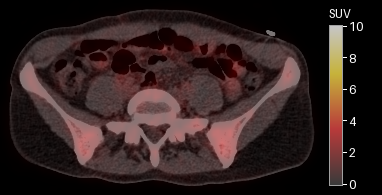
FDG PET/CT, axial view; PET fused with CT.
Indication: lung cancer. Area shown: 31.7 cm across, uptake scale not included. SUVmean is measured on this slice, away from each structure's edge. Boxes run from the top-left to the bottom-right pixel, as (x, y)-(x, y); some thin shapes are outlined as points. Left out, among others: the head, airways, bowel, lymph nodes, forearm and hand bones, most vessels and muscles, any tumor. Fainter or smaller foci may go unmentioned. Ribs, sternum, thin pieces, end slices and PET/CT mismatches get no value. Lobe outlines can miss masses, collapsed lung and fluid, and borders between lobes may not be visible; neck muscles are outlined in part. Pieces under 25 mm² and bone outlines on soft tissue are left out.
The slice passes through the pelvis.
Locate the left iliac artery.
At (182, 83)-(187, 90).
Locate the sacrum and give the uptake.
Outline (146, 112) (171, 112) (181, 119) (206, 119) (208, 123) (194, 134) (186, 132) (183, 140) (169, 135) (157, 150) (157, 160) (153, 161) (142, 137) (126, 140) (123, 131) (115, 134) (106, 126) (109, 122) (128, 122) (135, 113); SUVmean 1.3.
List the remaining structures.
Right iliac artery: (123, 77)-(133, 84)
Left iliacus: outline (263, 86) (267, 86) (267, 89) (247, 109) (231, 118) (220, 118) (219, 114) (229, 106) (235, 105); SUVmean 0.5
Right psoas: (86, 76)-(124, 112); SUVmean 0.5
Right deep back muscles: (96, 143)-(148, 172); SUVmean 0.5
Vertebra: outline (144, 90) (165, 92) (176, 101) (177, 106) (157, 98) (143, 98) (131, 111) (127, 111) (130, 99)
Left gluteus medius: outline (286, 88) (292, 92) (278, 116) (258, 138) (250, 144) (240, 145) (240, 134) (246, 123) (271, 97); SUVmean 0.4
Left deep back muscles: (162, 148)-(213, 173); SUVmean 0.5
Left iliac vein: (169, 88)-(185, 101)
Right gluteus medius: outline (32, 94) (44, 100) (61, 117) (70, 131) (70, 144) (63, 141) (35, 110); SUVmean 0.4
Right iliacus: outline (48, 88) (56, 91) (77, 108) (87, 111) (95, 119) (86, 121) (66, 112) (52, 98)
Left psoas: (185, 76)-(221, 110); SUVmean 0.5
Right ilium: outline (28, 61) (33, 64) (40, 86) (67, 115) (99, 128) (102, 140) (85, 163) (78, 161) (74, 138) (60, 113) (48, 101) (23, 88) (20, 72); SUVmean 1.6
Right iliac vein: (123, 85)-(135, 96)
Left ilium: outline (289, 56) (295, 59) (300, 70) (297, 83) (266, 101) (243, 125) (235, 142) (234, 158) (228, 167) (224, 167) (207, 133) (213, 124) (234, 121) (251, 110) (278, 83); SUVmean 1.8